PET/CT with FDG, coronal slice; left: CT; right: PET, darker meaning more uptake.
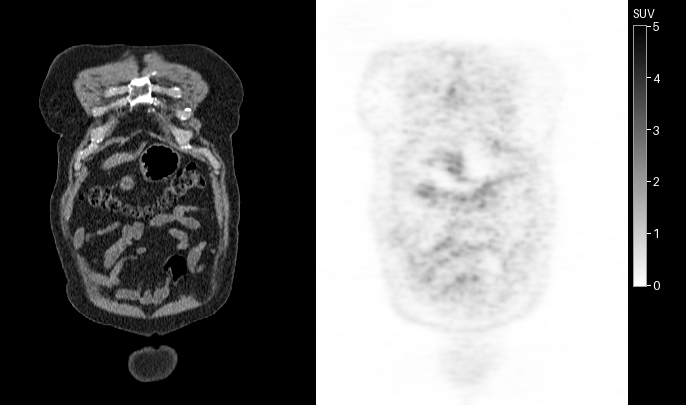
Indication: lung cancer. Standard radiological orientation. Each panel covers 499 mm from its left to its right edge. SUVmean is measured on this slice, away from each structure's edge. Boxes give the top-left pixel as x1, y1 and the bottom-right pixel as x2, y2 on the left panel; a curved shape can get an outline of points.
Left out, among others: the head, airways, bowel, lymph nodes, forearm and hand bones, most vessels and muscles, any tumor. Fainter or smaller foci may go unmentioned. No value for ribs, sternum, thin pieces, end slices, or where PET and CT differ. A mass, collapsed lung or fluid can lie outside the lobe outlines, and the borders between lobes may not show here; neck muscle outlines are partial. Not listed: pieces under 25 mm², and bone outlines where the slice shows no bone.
The plane lies in the front part of the trunk.
[{"structure": "liver", "location": "outline 143,141 145,143 140,153 132,160 126,160 107,170 101,168 104,161 112,154 116,152 134,152"}, {"structure": "stomach", "location": "x1=139 y1=142 x2=180 y2=181 and x1=118 y1=174 x2=134 y2=190", "uptake": "SUVmean 0.5"}, {"structure": "sternum", "location": "x1=127 y1=77 x2=151 y2=106"}]